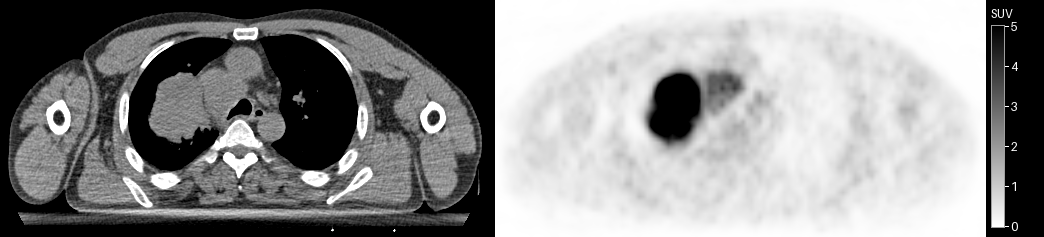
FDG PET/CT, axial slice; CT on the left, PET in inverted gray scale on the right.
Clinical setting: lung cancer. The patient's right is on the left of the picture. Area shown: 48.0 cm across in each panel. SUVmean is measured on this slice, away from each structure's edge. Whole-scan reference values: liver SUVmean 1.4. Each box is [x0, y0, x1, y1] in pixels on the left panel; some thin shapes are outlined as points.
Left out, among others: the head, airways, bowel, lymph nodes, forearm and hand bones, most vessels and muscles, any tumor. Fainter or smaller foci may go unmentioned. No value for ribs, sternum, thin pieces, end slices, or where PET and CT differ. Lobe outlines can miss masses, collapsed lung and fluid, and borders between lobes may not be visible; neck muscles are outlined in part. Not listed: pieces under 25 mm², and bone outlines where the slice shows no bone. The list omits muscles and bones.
The slice passes through the chest.
[{"structure": "left lower lobe", "location": "[272, 135, 345, 169]", "uptake": "SUVmean 0.3, well below the liver"}, {"structure": "left upper lobe", "location": "[262, 35, 356, 145]", "uptake": "SUVmean 0.3, well below the liver"}, {"structure": "right upper lobe", "location": "outline 199,38 225,39 230,43 210,60 189,52 174,57 162,69 148,94 148,109 143,119 160,151 180,154 187,148 201,148 201,152 192,157 189,165 181,165 181,168 155,168 140,155 132,141 129,131 132,92 152,59 169,47", "uptake": "SUVmean 0.5, well below the liver"}, {"structure": "aorta", "location": "[226, 47, 261, 78] and [257, 112, 285, 141]", "uptake": "SUVmean 1.0, below the liver"}]
An area of increased uptake lies in the chest, right of the midline, covering [151, 71, 246, 145]; peak above SUV 5, the top of the scale. Focal uptake in the chest, near the midline, at [224, 98, 228, 105]: peak SUV 2.7 in this picture.